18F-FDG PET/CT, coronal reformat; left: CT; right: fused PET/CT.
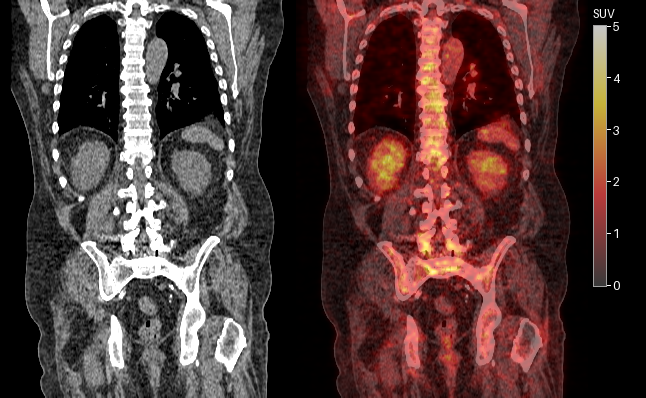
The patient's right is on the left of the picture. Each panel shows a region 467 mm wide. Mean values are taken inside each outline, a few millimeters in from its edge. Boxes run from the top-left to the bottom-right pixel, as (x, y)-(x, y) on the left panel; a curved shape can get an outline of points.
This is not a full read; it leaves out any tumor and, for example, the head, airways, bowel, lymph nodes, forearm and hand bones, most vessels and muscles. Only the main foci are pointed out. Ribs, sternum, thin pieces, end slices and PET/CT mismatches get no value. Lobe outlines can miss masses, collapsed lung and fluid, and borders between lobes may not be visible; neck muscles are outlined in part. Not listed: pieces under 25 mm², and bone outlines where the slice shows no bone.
The plane lies in the back part of the trunk.
Left kidney, (171, 150)-(210, 194), SUVmean about 2.3. The right kidney is at (71, 141)-(108, 190), SUVmean about 2.6. Left lower lobe, (156, 53)-(223, 138), SUVmean about 0.6. Right lower lobe, (58, 49)-(118, 140), SUVmean about 0.5. Left upper lobe, (156, 11)-(209, 67), SUVmean about 0.5. The right upper lobe is at (73, 15)-(118, 53), SUVmean about 0.6. Spleen, (181, 126)-(223, 149), SUVmean about 1.8. The aorta is at (145, 38)-(167, 83), SUVmean about 1.7. Right deep back muscles: (111, 225)-(118, 236). Right gluteus maximus (53, 302)-(70, 346) and (61, 362)-(80, 397): SUVmean about 0.7. Left gluteus medius (205, 244)-(245, 316): SUVmean about 0.8. Right gluteus medius (61, 248)-(97, 305): SUVmean about 0.6. Left gluteus minimus at (210, 306)-(214, 313). Left psoas: (164, 184)-(171, 194). Left iliacus: (187, 248)-(194, 256). The left hip bone is at outline (213, 235) (218, 238) (218, 241) (207, 253) (198, 272) (197, 280) (197, 301) (204, 312) (204, 320) (196, 330) (197, 346) (194, 359) (191, 363) (182, 365) (180, 363) (180, 323) (187, 297) (178, 286) (178, 283) (184, 268) (194, 262) (194, 257) (206, 238), SUVmean about 1.6. Right ilium, outline (84, 240) (95, 242) (97, 249) (106, 257) (111, 281) (116, 289) (116, 294) (110, 299) (103, 299) (100, 296) (100, 274) (96, 263) (81, 245), SUVmean about 1.9. Right hip bone, (108, 315)-(123, 367), SUVmean about 1.6. Sacrum (110, 255)-(182, 290): SUVmean about 2.2. Left femur (215, 319)-(245, 371): SUVmean about 1.0. The left scapula is at outline (206, 0) (229, 0) (229, 25) (236, 68) (235, 85) (237, 93) (235, 97) (233, 97) (232, 91) (235, 66) (227, 19) (221, 12) (208, 5), SUVmean about 1.1. The right scapula is at outline (40, 0) (47, 0) (48, 8) (53, 15) (59, 15) (66, 9) (67, 11) (64, 16) (54, 18) (50, 26) (48, 59) (53, 78) (48, 78) (46, 53) (49, 24), SUVmean about 1.3. Vertebrae (parts of 17 levels), (126, 0)-(146, 7) and (112, 2)-(130, 16) and (141, 4)-(156, 14) and (125, 15)-(144, 35) and (124, 36)-(144, 48) and (124, 49)-(144, 61) and (123, 62)-(143, 74) and (123, 75)-(144, 89) and (123, 90)-(148, 102) and (124, 103)-(149, 115) and (125, 116)-(149, 132) and (124, 133)-(150, 147) and (125, 148)-(150, 162) and (126, 167)-(132, 177) and (145, 167)-(150, 175) and (145, 182)-(153, 196) and outline (130, 184) (132, 184) (135, 191) (133, 211) (133, 199) (130, 195) (125, 194) (124, 196) (119, 196) (117, 194) (117, 191) (120, 188) (126, 190) and outline (150, 199) (155, 205) (158, 205) (159, 201) (165, 201) (165, 206) (152, 210) (152, 226) (145, 219) (145, 216) (141, 215) (133, 228) (130, 228) (128, 222) (131, 216) (139, 208) (140, 210) (147, 208) and (126, 201)-(130, 211) and (114, 207)-(118, 213) and (145, 220)-(160, 239) and (123, 222)-(127, 228) and (125, 229)-(138, 241) and (150, 235)-(169, 251) and (121, 237)-(133, 251) and (171, 240)-(172, 245), SUVmean about 2.4. The right ribs are at (84, 4)-(113, 16) and (119, 19)-(123, 25) and (70, 24)-(78, 33) and (63, 39)-(69, 48) and (60, 54)-(66, 63) and (56, 69)-(63, 80) and (54, 84)-(60, 95) and (53, 101)-(58, 112) and (53, 122)-(57, 134) and (53, 148)-(57, 159) and (120, 152)-(124, 160) and (59, 176)-(64, 187) and (79, 195)-(83, 200). Left ribs at (155, 4)-(168, 12) and (181, 9)-(195, 18) and (147, 21)-(150, 27) and (201, 26)-(209, 35) and (206, 39)-(213, 48) and (211, 53)-(216, 61) and (215, 66)-(221, 74) and (219, 79)-(226, 89) and (221, 94)-(226, 104) and (224, 113)-(228, 123) and (228, 139)-(233, 151) and (227, 169)-(231, 179).